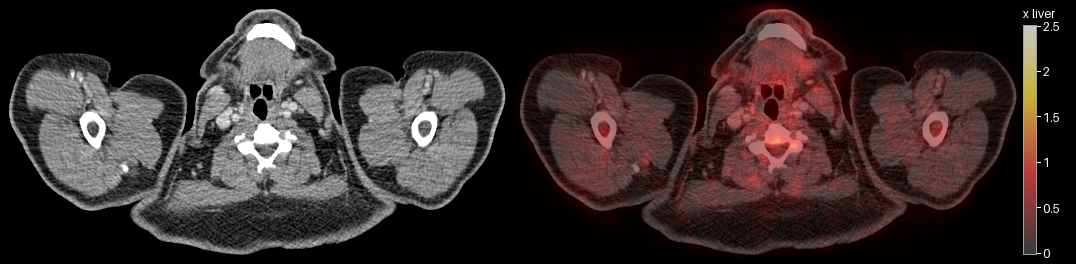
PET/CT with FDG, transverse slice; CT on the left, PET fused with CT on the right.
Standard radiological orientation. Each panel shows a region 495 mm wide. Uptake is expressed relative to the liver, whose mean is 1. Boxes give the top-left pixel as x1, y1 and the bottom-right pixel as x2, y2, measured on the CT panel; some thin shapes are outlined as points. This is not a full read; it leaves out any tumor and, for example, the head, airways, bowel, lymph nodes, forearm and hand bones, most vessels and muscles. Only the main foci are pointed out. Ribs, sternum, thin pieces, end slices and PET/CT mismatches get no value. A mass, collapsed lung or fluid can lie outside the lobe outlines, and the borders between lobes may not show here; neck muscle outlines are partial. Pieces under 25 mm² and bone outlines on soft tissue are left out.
Level of the middle cervical spine.
| Structure | Location | Uptake |
|---|---|---|
| left humerus | x1=412 y1=111 x2=436 y2=146 | mean uptake 0.5 times the liver's |
| right humerus | x1=80 y1=111 x2=104 y2=148 | mean uptake 0.5 times the liver's |
| cervical vertebra | outline 261,125 280,130 277,137 283,141 287,131 295,139 287,140 291,145 288,151 274,155 271,162 274,167 263,167 258,171 258,157 239,150 238,146 244,143 241,137 235,141 235,137 255,132 | mean uptake 0.8 times the liver's |